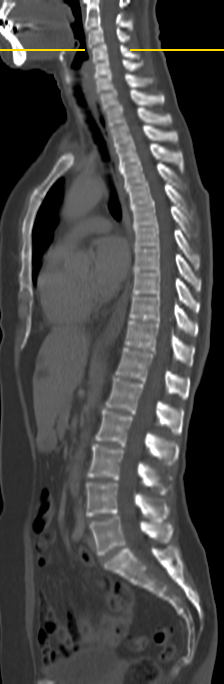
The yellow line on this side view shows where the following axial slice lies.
Level: C4.
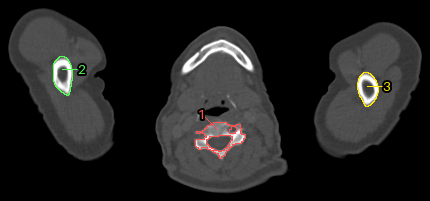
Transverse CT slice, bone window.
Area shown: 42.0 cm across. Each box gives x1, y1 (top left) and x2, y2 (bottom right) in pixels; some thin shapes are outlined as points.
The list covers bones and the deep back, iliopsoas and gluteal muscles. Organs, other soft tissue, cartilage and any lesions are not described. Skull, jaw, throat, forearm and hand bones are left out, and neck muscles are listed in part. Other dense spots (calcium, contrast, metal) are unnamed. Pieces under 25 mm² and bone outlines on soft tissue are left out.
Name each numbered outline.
1: C4 vertebra
2: right humerus
3: left humerus